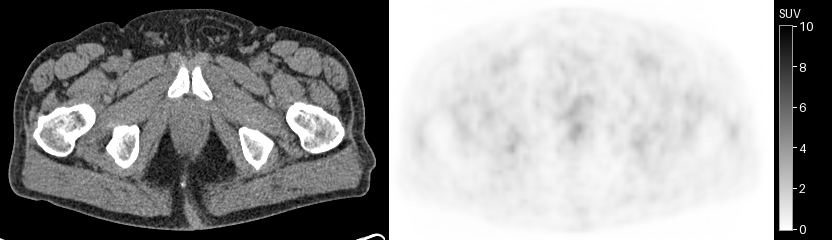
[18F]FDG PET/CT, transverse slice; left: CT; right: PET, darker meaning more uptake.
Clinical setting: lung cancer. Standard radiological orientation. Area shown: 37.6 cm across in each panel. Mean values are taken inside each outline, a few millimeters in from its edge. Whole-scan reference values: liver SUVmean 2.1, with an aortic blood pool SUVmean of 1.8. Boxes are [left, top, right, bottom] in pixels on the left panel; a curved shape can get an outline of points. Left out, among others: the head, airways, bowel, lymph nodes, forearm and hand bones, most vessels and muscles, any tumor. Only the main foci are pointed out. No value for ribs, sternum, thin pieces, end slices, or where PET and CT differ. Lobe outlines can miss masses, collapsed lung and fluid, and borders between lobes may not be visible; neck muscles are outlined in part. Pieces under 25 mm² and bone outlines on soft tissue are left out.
The slice passes through the pelvis.
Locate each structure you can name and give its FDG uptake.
The left gluteus maximus is at [207, 151, 357, 213], SUVmean about 0.7. Right gluteus maximus, [27, 155, 168, 214], SUVmean about 0.7. Left iliopsoas [272, 72, 302, 99]: SUVmean about 1.0. Right iliopsoas, [72, 69, 106, 96], SUVmean about 1.0. The left ischium is at [238, 128, 273, 168], SUVmean about 1.6. Left pubic body, [192, 66, 211, 101], SUVmean about 1.1. Right ischium [107, 125, 139, 168]: SUVmean about 1.7. Right pubic body [167, 66, 188, 97]: SUVmean about 1.4. The left femur is at [286, 102, 343, 152], SUVmean about 0.9. Right femur, [33, 102, 96, 156], SUVmean about 0.9.